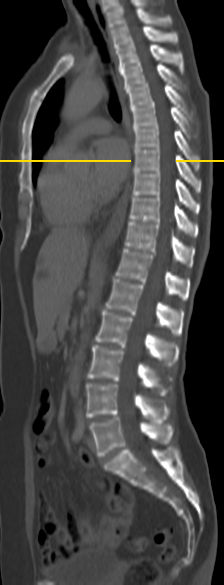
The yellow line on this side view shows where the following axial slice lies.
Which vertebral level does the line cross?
The line runs through the body of T8.
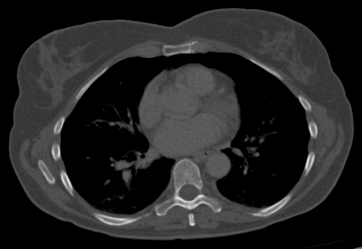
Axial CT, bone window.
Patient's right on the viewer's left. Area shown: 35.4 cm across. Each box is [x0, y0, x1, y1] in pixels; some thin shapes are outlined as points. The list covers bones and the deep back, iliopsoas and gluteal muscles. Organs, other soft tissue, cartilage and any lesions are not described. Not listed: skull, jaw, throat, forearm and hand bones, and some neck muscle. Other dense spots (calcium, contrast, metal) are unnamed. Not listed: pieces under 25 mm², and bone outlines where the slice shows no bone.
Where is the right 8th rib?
At [95, 215, 142, 224].
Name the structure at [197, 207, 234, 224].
Left deep back muscles.
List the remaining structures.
Left 6th rib: [309, 122, 316, 138]
Left 8th rib: [249, 196, 290, 215]
Part of T7: [188, 213, 194, 224]
Left 7th rib: [305, 153, 313, 177]
Right scapula: [38, 160, 54, 184]
Right 6th rib: [52, 145, 59, 160]
Left 5th rib: [299, 96, 310, 110]
Right 7th rib: [61, 171, 73, 195]
Right deep back muscles: [152, 208, 187, 226]
Sternum: [162, 42, 193, 55]
Right 5th rib: [54, 118, 64, 133]
Right 4th rib: [75, 67, 107, 100]
T8 vertebra: outline 182,159 196,165 202,186 198,189 191,183 183,184 177,195 191,201 201,193 216,199 221,209 215,212 205,203 191,209 175,204 165,214 155,212 158,205 174,195 174,167
Left 4th rib: [251, 59, 282, 78]